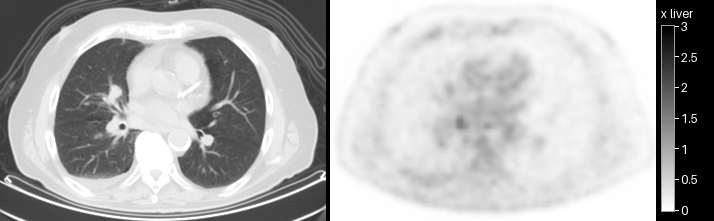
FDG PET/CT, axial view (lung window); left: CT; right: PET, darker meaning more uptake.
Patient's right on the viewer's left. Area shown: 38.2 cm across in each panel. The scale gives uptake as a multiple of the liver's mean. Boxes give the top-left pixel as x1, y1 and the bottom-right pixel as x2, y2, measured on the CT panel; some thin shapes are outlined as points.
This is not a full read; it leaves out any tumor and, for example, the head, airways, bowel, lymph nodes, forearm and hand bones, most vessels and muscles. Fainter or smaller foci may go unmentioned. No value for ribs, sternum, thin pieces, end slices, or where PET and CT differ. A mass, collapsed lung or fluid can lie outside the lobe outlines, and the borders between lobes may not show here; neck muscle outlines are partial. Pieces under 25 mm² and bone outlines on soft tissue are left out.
The slice passes through the chest.
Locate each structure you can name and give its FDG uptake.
Left lower lobe x1=178 y1=122 x2=259 y2=189: mean uptake 0.2 times the liver's. The right lower lobe is at x1=54 y1=119 x2=140 y2=178, mean uptake 0.4 times the liver's. Right middle lobe, x1=55 y1=44 x2=136 y2=123, mean uptake 0.3 times the liver's. Left upper lobe x1=184 y1=36 x2=265 y2=148: mean uptake 0.2 times the liver's. The right upper lobe is at x1=100 y1=38 x2=145 y2=53. Left atrium, x1=145 y1=100 x2=181 y2=121, mean uptake 0.9 times the liver's. Right atrium, x1=132 y1=59 x2=152 y2=87, mean uptake 0.8 times the liver's. Aorta, x1=152 y1=69 x2=177 y2=91 and x1=169 y1=128 x2=189 y2=150, mean uptake 0.8 times the liver's. The junction of the right ventricular outflow tract and the main pulmonary artery is at x1=174 y1=54 x2=198 y2=83, mean uptake 0.7 times the liver's. The left deep back muscles are at x1=159 y1=187 x2=195 y2=201, mean uptake 0.4 times the liver's. Right deep back muscles x1=116 y1=185 x2=150 y2=200: mean uptake 0.5 times the liver's. Sternum at x1=152 y1=25 x2=180 y2=38. Vertebrae (parts of three levels): x1=138 y1=136 x2=170 y2=179 and x1=144 y1=179 x2=168 y2=192 and x1=152 y1=195 x2=156 y2=202. Right ribs at x1=77 y1=32 x2=105 y2=55 and x1=49 y1=87 x2=58 y2=111 and x1=46 y1=126 x2=56 y2=158 and x1=120 y1=165 x2=142 y2=187 and outline 60,173 63,173 66,177 88,190 92,196 86,196 77,192 61,177. Left ribs at x1=237 y1=41 x2=257 y2=64 and x1=266 y1=91 x2=272 y2=114 and x1=261 y1=131 x2=272 y2=154 and x1=169 y1=165 x2=193 y2=190 and x1=219 y1=177 x2=247 y2=196.